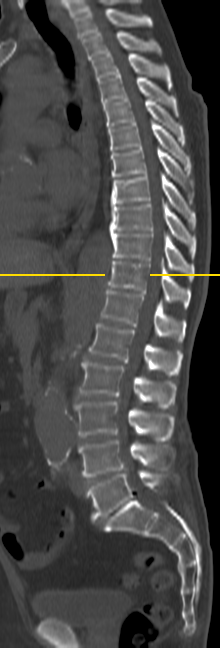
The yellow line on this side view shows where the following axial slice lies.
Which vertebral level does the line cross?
The slice is at T11.
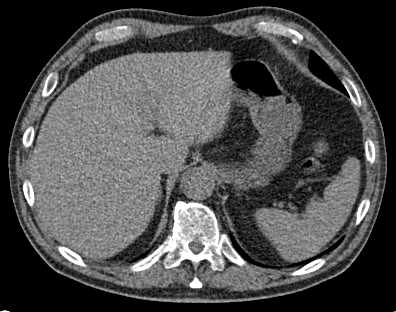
CT, axial slice, soft-tissue window.
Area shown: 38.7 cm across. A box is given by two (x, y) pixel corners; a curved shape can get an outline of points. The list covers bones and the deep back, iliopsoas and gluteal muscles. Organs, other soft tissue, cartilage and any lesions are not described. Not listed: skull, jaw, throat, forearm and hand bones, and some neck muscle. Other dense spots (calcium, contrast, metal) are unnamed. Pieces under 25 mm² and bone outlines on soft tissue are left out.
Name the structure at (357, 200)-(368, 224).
Left 9th rib.
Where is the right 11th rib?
Outline (169, 237) (171, 240) (170, 248) (164, 251) (156, 261) (145, 269) (134, 269) (137, 263) (142, 262) (161, 248).
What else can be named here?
Part of T10: (190, 278)-(200, 287)
Right 7th rib: (43, 74)-(56, 96)
Left 11th rib: (219, 235)-(244, 264)
T11 vertebra: (164, 202)-(223, 270)
Right 8th rib: (23, 128)-(32, 147)
Right 9th rib: (24, 182)-(32, 205)
Left 10th rib: (292, 260)-(322, 275)
Right deep back muscles: (134, 265)-(189, 284)
Left 7th rib: (343, 80)-(360, 105)
Left 8th rib: (366, 140)-(374, 162)
Left deep back muscles: (201, 267)-(263, 289)
Right 10th rib: (60, 248)-(85, 266)